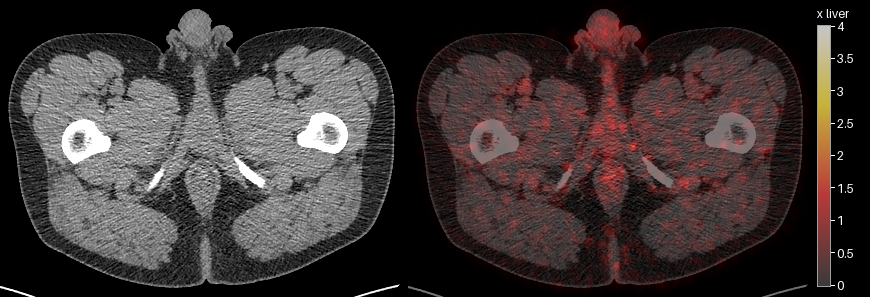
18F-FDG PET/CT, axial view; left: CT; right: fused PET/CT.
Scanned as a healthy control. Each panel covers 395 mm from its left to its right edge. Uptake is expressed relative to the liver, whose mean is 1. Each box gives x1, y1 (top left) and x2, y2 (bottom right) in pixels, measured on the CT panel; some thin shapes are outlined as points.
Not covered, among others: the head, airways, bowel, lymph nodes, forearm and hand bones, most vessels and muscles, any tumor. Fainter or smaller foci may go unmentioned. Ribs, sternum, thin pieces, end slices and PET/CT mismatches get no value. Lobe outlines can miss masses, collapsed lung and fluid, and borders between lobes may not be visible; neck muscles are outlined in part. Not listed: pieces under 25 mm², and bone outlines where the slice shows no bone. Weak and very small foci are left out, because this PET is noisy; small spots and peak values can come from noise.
The slice passes through the pelvis.
[{"structure": "left gluteus maximus", "location": "x1=236 y1=169 x2=359 y2=255", "uptake": "mean uptake 0.2 times the liver's"}, {"structure": "right gluteus maximus", "location": "x1=50 y1=176 x2=175 y2=265", "uptake": "mean uptake 0.2 times the liver's"}, {"structure": "left inferior pubic (ischiopubic) ramus and ischium", "location": "outline 231,147 243,163 266,179 262,188 248,180 239,171 231,154"}, {"structure": "right inferior pubic (ischiopubic) ramus and ischium", "location": "x1=147 y1=161 x2=167 y2=191"}, {"structure": "left femur", "location": "x1=297 y1=111 x2=347 y2=153", "uptake": "mean uptake 0.2 times the liver's"}, {"structure": "right femur", "location": "x1=61 y1=118 x2=110 y2=163", "uptake": "mean uptake 0.2 times the liver's"}]